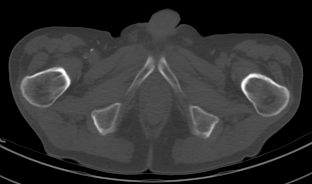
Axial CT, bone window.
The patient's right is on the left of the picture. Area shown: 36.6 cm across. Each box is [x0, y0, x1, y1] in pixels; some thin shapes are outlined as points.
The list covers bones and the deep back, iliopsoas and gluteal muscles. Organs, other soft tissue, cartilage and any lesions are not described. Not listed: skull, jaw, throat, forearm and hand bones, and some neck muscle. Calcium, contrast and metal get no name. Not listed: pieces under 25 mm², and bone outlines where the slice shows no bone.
The slice passes through the pelvis.
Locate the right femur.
At [20, 66, 71, 107].
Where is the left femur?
At [240, 72, 289, 116].
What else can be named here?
Right gluteus maximus: [32, 110, 132, 160]
Right iliopsoas: [60, 56, 80, 71]
Right ischium: [91, 103, 120, 135]
Left pubic bone: [157, 56, 181, 93]
Left ischium: [188, 105, 218, 138]
Right pubic bone: outline 149,56 154,61 153,69 140,84 128,90
Left gluteus maximus: [174, 117, 268, 162]
Left iliopsoas: [235, 59, 254, 73]